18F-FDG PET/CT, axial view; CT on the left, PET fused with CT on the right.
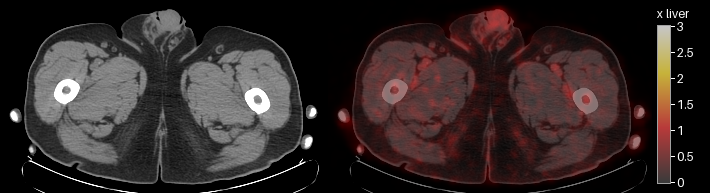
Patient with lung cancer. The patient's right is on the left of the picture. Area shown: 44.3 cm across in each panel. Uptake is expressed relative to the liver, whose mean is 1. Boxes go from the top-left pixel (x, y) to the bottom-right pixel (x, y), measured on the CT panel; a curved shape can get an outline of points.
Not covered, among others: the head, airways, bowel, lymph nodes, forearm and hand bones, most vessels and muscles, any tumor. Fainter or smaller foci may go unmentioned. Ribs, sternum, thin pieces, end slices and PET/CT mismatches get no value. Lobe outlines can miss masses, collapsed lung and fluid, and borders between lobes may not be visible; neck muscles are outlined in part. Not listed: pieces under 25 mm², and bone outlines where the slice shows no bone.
Upper thighs.
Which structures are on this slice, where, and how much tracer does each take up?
Outlined structures:
Left gluteus maximus: (225, 129) to (263, 162); mean uptake 0.2 times the liver's
Right gluteus maximus: (61, 124) to (112, 159); mean uptake 0.3 times the liver's
Left femur: (245, 88) to (269, 113); mean uptake 0.4 times the liver's
Right femur: (54, 79) to (79, 103); mean uptake 0.4 times the liver's